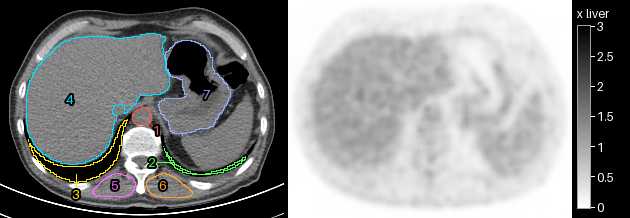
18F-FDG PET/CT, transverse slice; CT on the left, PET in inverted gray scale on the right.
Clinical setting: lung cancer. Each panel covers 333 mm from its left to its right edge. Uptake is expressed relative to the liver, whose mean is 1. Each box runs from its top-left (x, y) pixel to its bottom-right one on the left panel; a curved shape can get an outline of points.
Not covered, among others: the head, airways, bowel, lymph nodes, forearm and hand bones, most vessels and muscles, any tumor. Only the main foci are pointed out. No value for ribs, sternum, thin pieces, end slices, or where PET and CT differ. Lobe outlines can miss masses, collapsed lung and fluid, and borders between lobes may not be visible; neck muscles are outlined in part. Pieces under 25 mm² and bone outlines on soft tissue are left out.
Lower chest and upper abdomen.
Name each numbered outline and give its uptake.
1: aorta, mean uptake 0.9 times the liver's
2: left lower lobe
3: right lower lobe
4: liver, mean uptake on this slice 1.0 times the whole liver's mean
5: right deep back muscles, mean uptake 0.3 times the liver's
6: left deep back muscles, mean uptake 0.3 times the liver's
7: stomach, mean uptake 0.5 times the liver's
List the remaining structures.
Spleen: (182, 95) to (253, 169); mean uptake 0.8 times the liver's
Inferior vena cava: (113, 105) to (123, 114)
Vertebrae (parts of two levels): (122, 128) to (158, 167) and outline (127, 168) (137, 170) (154, 169) (143, 180) (143, 192) (136, 190) (138, 180)
Right ribs: (19, 83) to (25, 97) and (18, 120) to (22, 133) and (32, 157) to (44, 172) and (69, 183) to (88, 189)
Left ribs: (258, 84) to (263, 97) and (261, 117) to (266, 133) and (236, 158) to (252, 174) and (190, 181) to (211, 188)